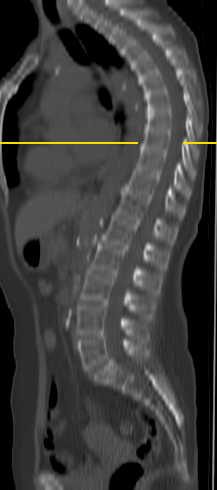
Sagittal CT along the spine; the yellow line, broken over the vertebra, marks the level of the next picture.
The line runs through the body of T9.
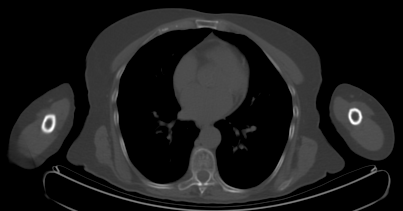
Transverse CT slice, bone window.
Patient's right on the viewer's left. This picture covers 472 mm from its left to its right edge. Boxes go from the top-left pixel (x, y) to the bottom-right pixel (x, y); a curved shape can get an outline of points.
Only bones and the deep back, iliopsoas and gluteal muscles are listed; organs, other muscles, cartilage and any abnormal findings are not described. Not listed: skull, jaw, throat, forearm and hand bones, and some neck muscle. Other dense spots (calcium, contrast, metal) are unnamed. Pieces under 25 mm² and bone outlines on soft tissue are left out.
The part of T8 is at (199, 186) to (205, 192). T9 vertebra at (178, 148) to (215, 189). The left 4th rib is at (267, 55) to (280, 71). Left 5th rib at (289, 86) to (294, 95). Left 6th rib at (293, 106) to (298, 117). The left 7th rib is at (289, 125) to (293, 139). The left 8th rib is at (270, 155) to (283, 180). The left 9th rib is at (215, 173) to (242, 192). Right 4th rib: (144, 30) to (160, 42). The right 5th rib is at (116, 66) to (124, 79). Right 6th rib at (112, 90) to (116, 102). Right 7th rib at (114, 112) to (118, 125). Right 8th rib at (120, 138) to (128, 162). The right 9th rib is at (147, 182) to (173, 188). The sternum is at (195, 19) to (219, 28). Left humerus at (347, 107) to (361, 124). The right humerus is at (41, 113) to (56, 133). The left scapula is at (279, 180) to (289, 188). Left deep back muscles: (206, 188) to (229, 198). Right deep back muscles: (177, 188) to (196, 196).